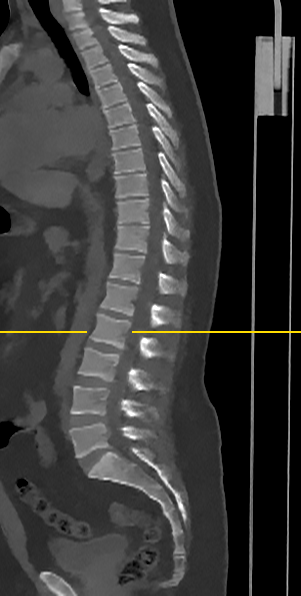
Sagittal CT along the spine; the yellow line, broken over the vertebra, marks the level of the next picture.
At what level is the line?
Level: L2.
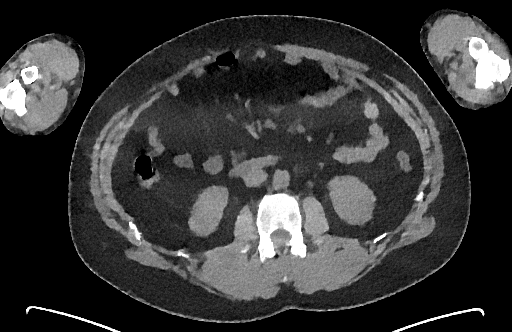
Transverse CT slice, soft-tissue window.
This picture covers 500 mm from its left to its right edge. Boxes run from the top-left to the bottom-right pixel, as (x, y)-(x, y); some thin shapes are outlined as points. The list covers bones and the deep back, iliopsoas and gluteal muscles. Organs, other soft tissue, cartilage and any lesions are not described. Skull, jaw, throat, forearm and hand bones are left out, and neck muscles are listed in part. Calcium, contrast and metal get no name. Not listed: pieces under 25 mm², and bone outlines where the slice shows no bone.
Part of L1 at (269, 249)-(274, 256). L2 at (239, 194)-(307, 260). Left rib 11: (417, 193)-(422, 201). The left rib 12 is at (374, 233)-(385, 243). Right rib 11 at (129, 222)-(140, 243). Right rib 12: (178, 252)-(188, 257). The left humerus is at (477, 81)-(492, 87). The left paraspinal muscles are at (294, 245)-(364, 291). Right paraspinal muscles at (204, 256)-(279, 297). Left psoas muscle: (303, 198)-(325, 234). The right psoas muscle is at (235, 207)-(254, 240).